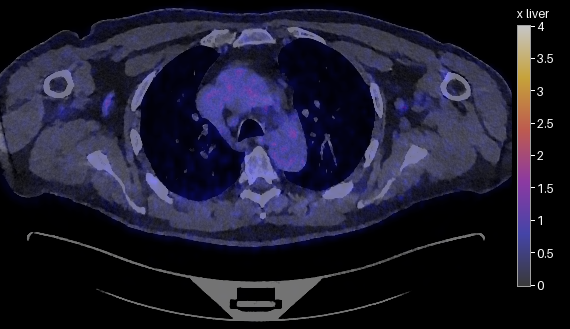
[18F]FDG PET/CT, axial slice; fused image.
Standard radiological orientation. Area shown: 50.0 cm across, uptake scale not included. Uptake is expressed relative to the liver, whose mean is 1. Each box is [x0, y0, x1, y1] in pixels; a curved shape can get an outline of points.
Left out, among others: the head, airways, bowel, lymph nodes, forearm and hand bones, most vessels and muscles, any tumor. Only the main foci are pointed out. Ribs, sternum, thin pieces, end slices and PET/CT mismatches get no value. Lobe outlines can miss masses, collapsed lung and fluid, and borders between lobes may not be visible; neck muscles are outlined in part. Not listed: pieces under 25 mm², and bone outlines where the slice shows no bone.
The slice passes through the chest.
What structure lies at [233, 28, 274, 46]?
Sternum.
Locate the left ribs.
At [292, 27, 325, 43] and [371, 84, 382, 117] and [363, 141, 377, 168] and [323, 182, 351, 198].
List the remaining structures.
Vertebra: [245, 149, 272, 183] and [242, 189, 278, 208]; mean uptake 0.6 times the liver's
Left deep back muscles: [268, 196, 302, 215]; mean uptake 0.4 times the liver's
Right scapula: outline 96,150 106,158 115,176 122,181 131,202 142,207 143,212 136,211 130,205 123,187 114,177 90,165 87,157; mean uptake 0.4 times the liver's
Aorta: [216, 68, 268, 110] and [270, 129, 306, 173]; mean uptake 0.8 times the liver's
Right humerus: [43, 69, 72, 97]; mean uptake 0.2 times the liver's
Right upper lobe: [140, 45, 244, 202]; mean uptake 0.2 times the liver's
Right deep back muscles: [220, 199, 257, 220]; mean uptake 0.4 times the liver's
Left scapula: outline 413,146 426,150 426,157 415,165 402,169 380,199 359,206 375,197 388,181 393,179 401,169 408,150; mean uptake 0.4 times the liver's
Left upper lobe: [278, 37, 375, 183]; mean uptake 0.2 times the liver's
Left humerus: [442, 72, 470, 100]; mean uptake 0.2 times the liver's
Left lower lobe: [287, 172, 335, 189]
Right ribs: [200, 36, 208, 44] and [132, 73, 153, 111] and [131, 130, 142, 154] and [146, 173, 171, 203] and [239, 173, 244, 182]